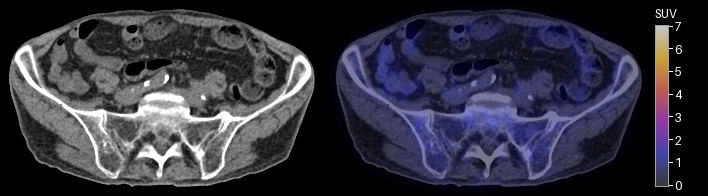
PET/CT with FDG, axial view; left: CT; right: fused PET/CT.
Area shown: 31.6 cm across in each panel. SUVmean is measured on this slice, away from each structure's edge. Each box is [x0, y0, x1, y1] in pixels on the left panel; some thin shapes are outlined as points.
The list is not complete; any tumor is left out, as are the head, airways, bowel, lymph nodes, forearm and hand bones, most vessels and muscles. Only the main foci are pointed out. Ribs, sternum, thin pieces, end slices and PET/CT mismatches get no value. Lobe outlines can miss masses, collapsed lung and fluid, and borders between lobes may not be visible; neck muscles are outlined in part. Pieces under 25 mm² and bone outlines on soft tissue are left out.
Pelvis.
[{"structure": "left iliac artery", "location": "[191, 82, 207, 100]"}, {"structure": "right iliac artery", "location": "[131, 71, 167, 90]"}, {"structure": "left iliac vein", "location": "[171, 88, 204, 107]", "uptake": "SUVmean about 0.7"}, {"structure": "right iliac vein", "location": "[115, 88, 141, 104]", "uptake": "SUVmean about 0.8"}, {"structure": "left deep back muscles", "location": "[165, 159, 195, 178]", "uptake": "SUVmean about 0.5"}, {"structure": "right deep back muscles", "location": "[125, 159, 154, 177]", "uptake": "SUVmean about 0.5"}, {"structure": "left gluteus maximus", "location": "[227, 152, 255, 169]"}, {"structure": "right gluteus maximus", "location": "[54, 142, 95, 171]", "uptake": "SUVmean about 0.5"}, {"structure": "left gluteus medius", "location": "outline 307,85 306,98 294,115 274,132 256,141 249,151 230,155 231,144 245,125 275,110", "uptake": "SUVmean about 0.5"}, {"structure": "right gluteus medius", "location": "outline 14,79 23,81 34,95 77,125 89,139 89,151 68,143 34,117 14,87", "uptake": "SUVmean about 0.5"}, {"structure": "left psoas", "location": "[204, 71, 226, 97]", "uptake": "SUVmean about 0.6"}, {"structure": "left iliacus", "location": "outline 282,85 283,89 280,94 251,112 235,114 228,107 261,101"}, {"structure": "right psoas", "location": "[95, 70, 118, 92]", "uptake": "SUVmean about 0.5"}, {"structure": "right iliacus", "location": "[54, 91, 97, 109]"}, {"structure": "left ilium", "location": "outline 295,55 304,56 311,67 306,81 294,94 242,123 227,144 223,166 212,177 202,178 199,155 222,129 227,113 247,116 271,104 287,84", "uptake": "SUVmean about 0.7"}, {"structure": "right ilium", "location": "outline 27,44 32,48 38,77 51,95 78,110 101,110 101,124 110,144 121,156 117,177 110,177 98,166 95,147 76,116 28,83 16,63 16,53", "uptake": "SUVmean about 0.9"}, {"structure": "sacrum", "location": "[102, 104, 226, 157] and outline 175,144 178,144 181,155 180,157 170,155 161,165 161,172 158,171 159,164 154,158 138,157 145,145 152,145 159,156 164,156 168,148", "uptake": "SUVmean about 0.9"}, {"structure": "vertebra", "location": "[145, 93, 181, 101]"}]